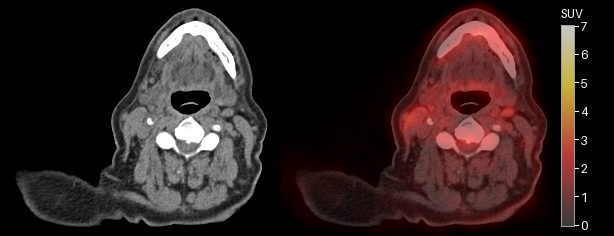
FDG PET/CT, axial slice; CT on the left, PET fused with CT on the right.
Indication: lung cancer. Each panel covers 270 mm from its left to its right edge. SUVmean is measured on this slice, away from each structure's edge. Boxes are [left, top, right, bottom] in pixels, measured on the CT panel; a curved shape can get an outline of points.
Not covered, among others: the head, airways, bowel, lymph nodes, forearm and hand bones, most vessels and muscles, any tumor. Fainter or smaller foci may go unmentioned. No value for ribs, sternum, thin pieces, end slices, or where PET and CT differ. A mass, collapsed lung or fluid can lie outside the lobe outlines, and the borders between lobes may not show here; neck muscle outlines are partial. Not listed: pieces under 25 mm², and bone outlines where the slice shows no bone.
Level of the middle cervical spine.
On this slice:
- Cervical vertebrae (parts of two levels): [177, 117, 202, 141] and [212, 125, 219, 130] and [157, 133, 173, 147] and [203, 133, 214, 142] and [201, 134, 217, 149]; SUVmean about 1.5